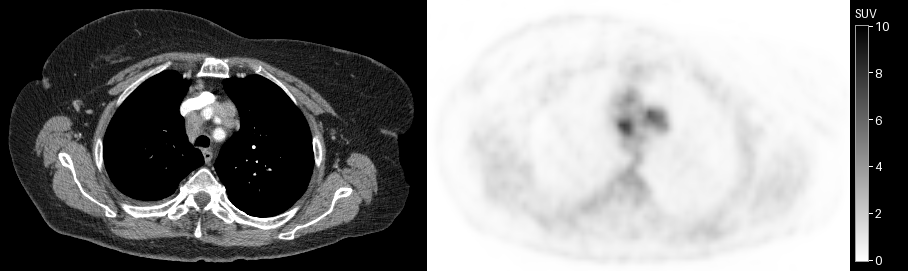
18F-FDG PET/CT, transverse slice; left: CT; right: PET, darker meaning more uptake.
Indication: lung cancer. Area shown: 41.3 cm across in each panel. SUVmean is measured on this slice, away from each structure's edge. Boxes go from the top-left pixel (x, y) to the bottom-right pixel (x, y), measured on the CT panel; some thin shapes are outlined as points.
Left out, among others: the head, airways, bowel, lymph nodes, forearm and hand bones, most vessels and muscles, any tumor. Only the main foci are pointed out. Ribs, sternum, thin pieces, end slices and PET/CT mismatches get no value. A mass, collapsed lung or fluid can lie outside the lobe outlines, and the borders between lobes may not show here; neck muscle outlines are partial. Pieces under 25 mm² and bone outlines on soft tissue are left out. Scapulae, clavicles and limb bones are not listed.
Thoracic level.
Left upper lobe (215, 74) to (313, 217): SUVmean 0.5. The right upper lobe is at (103, 71) to (202, 200), SUVmean 0.5. Left deep back muscles, (203, 216) to (233, 237), SUVmean 1.0. Right deep back muscles, (165, 214) to (194, 232), SUVmean 1.2. Sternum at (198, 58) to (228, 77). Vertebrae (parts of two levels) (185, 168) to (219, 192) and (169, 194) to (196, 218) and outline (211, 194) (216, 194) (217, 204) (230, 214) (233, 221) (228, 223) (215, 215) (210, 207) (205, 209) (211, 201) and (195, 227) to (201, 237): SUVmean 3.0. The right ribs are at (118, 62) to (170, 101) and (95, 139) to (102, 169) and outline (183, 187) (186, 192) (184, 198) (162, 215) (134, 217) (121, 206) (162, 205) (177, 197). Left ribs at (257, 67) to (294, 101) and (312, 137) to (321, 164) and outline (222, 188) (233, 206) (255, 218) (274, 218) (298, 209) (279, 226) (263, 229) (237, 221) (220, 202).
Focal uptake in the chest, near the midline, at (190, 115) to (207, 137): peak SUV 7.6 in this picture. Focal uptake in the chest, left of the midline, next to the left upper lobe, at (216, 109) to (238, 127): peak SUV 6.4 in this picture. Focal uptake in the chest, near the midline, at (198, 96) to (205, 103): peak SUV 4.4 in this picture.